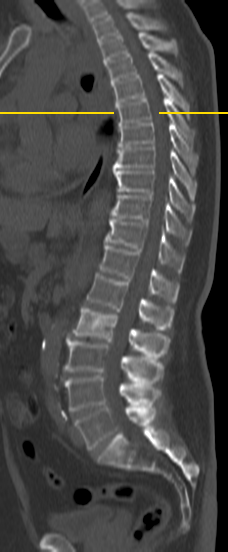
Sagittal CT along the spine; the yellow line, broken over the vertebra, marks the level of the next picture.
The line crosses the T6 vertebral body.
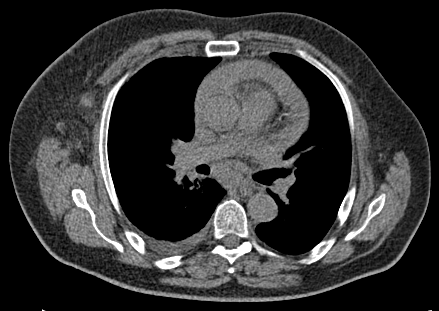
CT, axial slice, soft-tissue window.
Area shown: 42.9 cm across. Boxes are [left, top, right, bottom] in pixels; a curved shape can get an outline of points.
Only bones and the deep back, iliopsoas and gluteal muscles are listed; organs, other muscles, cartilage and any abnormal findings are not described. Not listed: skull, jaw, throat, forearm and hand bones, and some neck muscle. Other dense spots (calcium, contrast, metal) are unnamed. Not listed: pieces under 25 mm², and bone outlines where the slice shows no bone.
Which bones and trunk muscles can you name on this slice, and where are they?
Structures:
- Part of T5: [228, 268, 233, 273]
- T6 vertebra: [214, 200, 247, 237] and [213, 246, 250, 262]
- Part of T7: [240, 243, 249, 247]
- Left 4th rib: outline 305,55 325,67 340,83 351,109 351,129 346,106 335,84 325,72 305,59
- Left 5th rib: [338, 189, 354, 225]
- Left 6th rib: [299, 240, 332, 263]
- Left 7th rib: [252, 240, 273, 254]
- Right 4th rib: outline 124,77 112,101 106,133 107,166 118,212 105,185 99,143 105,104
- Right 5th rib: [127, 232, 144, 253]
- Right 6th rib: [156, 257, 181, 268]
- Sternum: [205, 41, 239, 56]
- Left scapula: outline 381,195 384,195 381,209 359,232 346,239 349,233 363,225 370,204
- Right scapula: outline 75,189 84,193 99,231 117,242 122,250 106,240 94,227 90,213 75,203 72,197
- Left deep back muscles: [238, 255, 277, 277]
- Right deep back muscles: [189, 257, 226, 277]